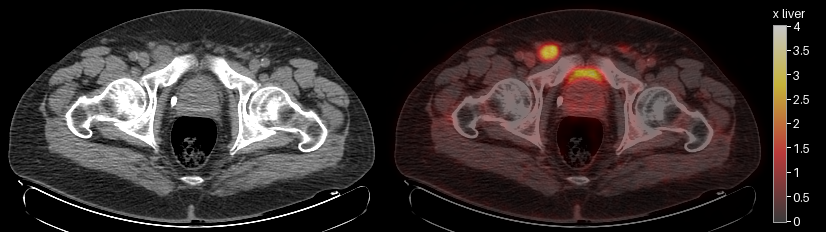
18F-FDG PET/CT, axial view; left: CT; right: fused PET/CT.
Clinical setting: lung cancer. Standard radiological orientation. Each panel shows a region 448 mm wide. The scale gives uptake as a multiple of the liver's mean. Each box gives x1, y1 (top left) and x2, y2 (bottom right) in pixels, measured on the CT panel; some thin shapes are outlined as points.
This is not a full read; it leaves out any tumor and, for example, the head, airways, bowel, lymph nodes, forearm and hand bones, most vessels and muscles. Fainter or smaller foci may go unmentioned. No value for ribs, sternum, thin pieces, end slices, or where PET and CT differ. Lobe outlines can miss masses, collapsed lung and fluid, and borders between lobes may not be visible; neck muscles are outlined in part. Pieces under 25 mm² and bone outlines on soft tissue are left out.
The slice passes through the pelvis.
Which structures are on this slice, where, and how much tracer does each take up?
| Structure | Location | Uptake |
|---|---|---|
| urinary bladder | x1=187 y1=75 x2=213 y2=89 | peak uptake 2.8 times the liver's mean |
| left femoral artery | x1=260 y1=58 x2=269 y2=67 | - |
| right femoral artery | x1=129 y1=52 x2=137 y2=60 | - |
| left femoral vein | x1=249 y1=59 x2=259 y2=72 | - |
| right femoral vein | x1=138 y1=53 x2=148 y2=66 | - |
| left gluteus maximus | x1=215 y1=147 x2=338 y2=194 | mean uptake 0.2 times the liver's |
| right gluteus maximus | outline 55,129 80,142 122,149 144,157 168,179 168,190 158,193 117,174 61,155 50,143 50,135 | mean uptake 0.3 times the liver's |
| right gluteus medius | x1=52 y1=101 x2=63 y2=115 | - |
| left iliopsoas | x1=270 y1=68 x2=299 y2=99 | mean uptake 0.2 times the liver's |
| right iliopsoas | x1=102 y1=56 x2=128 y2=76 | mean uptake 0.3 times the liver's |
| left hip bone around the acetabulum | outline 213,57 223,59 233,71 259,86 248,95 245,109 259,123 274,132 233,153 231,150 239,134 239,93 226,86 213,70 209,60 | mean uptake 0.4 times the liver's |
| right hip bone | outline 178,56 190,56 192,63 174,82 159,88 155,95 151,127 155,142 153,147 122,131 116,124 132,119 147,109 149,95 140,79 165,68 | mean uptake 0.4 times the liver's |
| coccyx or lowest sacrum | x1=182 y1=177 x2=202 y2=184 | - |
| left femur | x1=249 y1=86 x2=326 y2=151 | mean uptake 0.1 times the liver's |
| right femur | x1=66 y1=78 x2=145 y2=137 | mean uptake 0.2 times the liver's |
Increased uptake in or close to the urinary bladder lies at x1=184 y1=69 x2=214 y2=78; peak uptake 3.3 times the liver's mean.
Further areas of uptake in the abdomen or pelvis: x1=155 y1=45 x2=171 y2=58; peak uptake 3.1 times the liver's mean.